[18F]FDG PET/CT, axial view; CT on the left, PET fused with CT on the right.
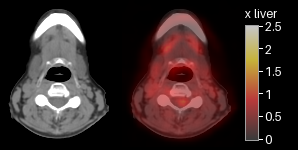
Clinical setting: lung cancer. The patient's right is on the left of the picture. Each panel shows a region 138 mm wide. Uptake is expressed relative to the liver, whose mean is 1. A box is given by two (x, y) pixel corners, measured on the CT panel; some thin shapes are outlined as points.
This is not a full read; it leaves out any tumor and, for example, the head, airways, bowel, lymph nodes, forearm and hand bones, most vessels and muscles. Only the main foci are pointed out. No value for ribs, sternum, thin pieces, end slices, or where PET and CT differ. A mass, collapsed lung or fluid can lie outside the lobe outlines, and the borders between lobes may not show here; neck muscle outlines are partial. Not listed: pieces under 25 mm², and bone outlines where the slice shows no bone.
Level of the middle cervical spine.
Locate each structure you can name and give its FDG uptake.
Cervical vertebrae (parts of two levels): (49, 83)-(68, 95) and (36, 95)-(45, 104) and (39, 99)-(54, 109) and (57, 99)-(78, 113) and (54, 108)-(61, 111)